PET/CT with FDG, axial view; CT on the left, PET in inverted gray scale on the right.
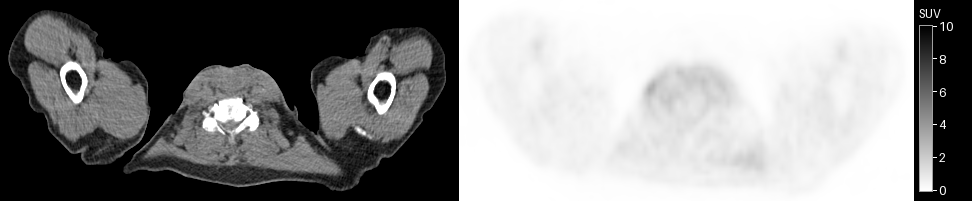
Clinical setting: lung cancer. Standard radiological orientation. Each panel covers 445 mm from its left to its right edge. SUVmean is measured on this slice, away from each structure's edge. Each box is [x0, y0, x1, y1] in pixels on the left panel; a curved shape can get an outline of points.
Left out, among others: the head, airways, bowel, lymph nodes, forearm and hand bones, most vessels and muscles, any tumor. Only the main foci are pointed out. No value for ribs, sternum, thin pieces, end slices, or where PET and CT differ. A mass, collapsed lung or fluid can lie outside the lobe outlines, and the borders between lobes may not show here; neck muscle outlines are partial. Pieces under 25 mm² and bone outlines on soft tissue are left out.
Level of the middle cervical spine.
The left paraspinal muscles (part) are at [241, 135, 257, 153]. The right paraspinal muscles (part) are at [203, 142, 219, 153]. Left humerus [368, 72, 395, 114]: mean SUV 0.4. Right humerus [61, 61, 86, 103]: mean SUV 0.3. Cervical vertebrae (parts of two levels) [211, 99, 253, 119] and [203, 112, 223, 133] and [240, 112, 257, 125] and [231, 125, 245, 142] and [249, 125, 257, 130]: mean SUV 1.1.